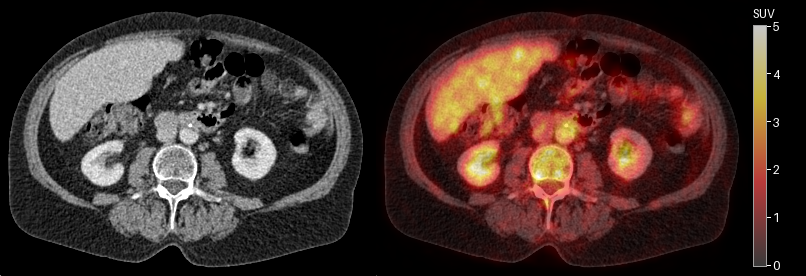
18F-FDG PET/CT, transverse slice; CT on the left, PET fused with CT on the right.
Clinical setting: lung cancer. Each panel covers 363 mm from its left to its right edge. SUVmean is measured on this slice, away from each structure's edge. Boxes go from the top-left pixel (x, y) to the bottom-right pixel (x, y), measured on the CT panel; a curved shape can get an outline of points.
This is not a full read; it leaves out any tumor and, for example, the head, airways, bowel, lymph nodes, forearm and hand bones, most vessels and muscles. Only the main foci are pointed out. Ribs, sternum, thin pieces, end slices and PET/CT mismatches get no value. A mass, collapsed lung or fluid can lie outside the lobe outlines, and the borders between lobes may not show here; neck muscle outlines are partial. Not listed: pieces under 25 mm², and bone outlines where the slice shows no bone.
The slice passes through the abdomen.
| Structure | Location | Uptake |
|---|---|---|
| left kidney | (231, 127) to (275, 179) | mean SUV 2.0, below the liver |
| right kidney | (80, 140) to (123, 185) | mean SUV 3.1, similar to the liver |
| liver | (50, 41) to (183, 140) | mean SUV 2.8 |
| aorta | (179, 127) to (198, 143) | mean SUV 3.1, similar to the liver |
| IVC | (156, 127) to (176, 140) | - |
| left paraspinal muscles | (179, 201) to (233, 239) | mean SUV 0.8 |
| right paraspinal muscles | (111, 200) to (167, 237) | mean SUV 0.8 |
| left psoas muscle | (202, 153) to (224, 189) | mean SUV 1.3 |
| right psoas muscle | (128, 149) to (150, 185) | mean SUV 1.1 |
| vertebra | outline (170, 146) (184, 147) (193, 153) (196, 171) (192, 186) (218, 198) (205, 199) (193, 192) (180, 199) (175, 206) (172, 228) (170, 203) (153, 189) (159, 184) (171, 195) (176, 195) (190, 184) (186, 180) (156, 176) (154, 157) (160, 149) | mean SUV 3.4 |
Increased uptake in or close to the left kidney lies at (245, 151) to (251, 163); SUV up to 4.6 here. Increased uptake in or close to the right kidney lies at (94, 155) to (110, 175); SUV up to 4.8 here.